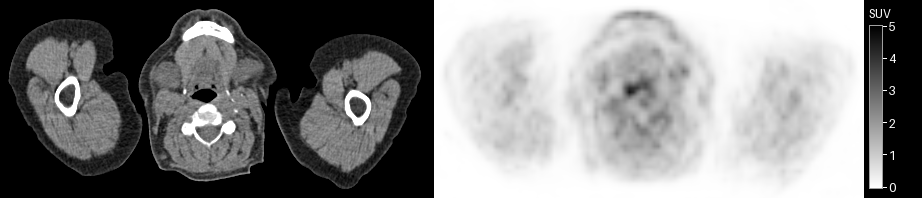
FDG PET/CT, axial view; CT on the left, PET in inverted gray scale on the right.
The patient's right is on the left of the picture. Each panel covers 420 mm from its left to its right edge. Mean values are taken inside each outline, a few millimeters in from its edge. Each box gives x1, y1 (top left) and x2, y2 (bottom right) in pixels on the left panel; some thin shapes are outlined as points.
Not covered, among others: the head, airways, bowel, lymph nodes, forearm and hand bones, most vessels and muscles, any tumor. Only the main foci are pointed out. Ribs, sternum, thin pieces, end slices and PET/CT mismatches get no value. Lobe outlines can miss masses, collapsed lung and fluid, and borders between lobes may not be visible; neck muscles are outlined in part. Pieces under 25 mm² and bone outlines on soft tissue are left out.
Level of the middle cervical spine.
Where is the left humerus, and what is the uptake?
At x1=345 y1=90 x2=370 y2=125; mean SUV 1.3.
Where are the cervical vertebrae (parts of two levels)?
At x1=199 y1=105 x2=215 y2=113 and outline 196,112 199,119 202,122 206,122 206,124 194,125 195,133 207,143 212,142 219,135 218,139 212,144 207,145 197,139 195,134 182,131 182,125 184,123 190,125 and x1=213 y1=114 x2=221 y2=124 and x1=222 y1=122 x2=235 y2=131.
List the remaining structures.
Right humerus: x1=55 y1=76 x2=79 y2=116; mean SUV 1.1
Focal uptake at the level of the middle of the neck, near the midline, in front of the spine, at x1=191 y1=82 x2=214 y2=95: SUV up to 4.5 here.